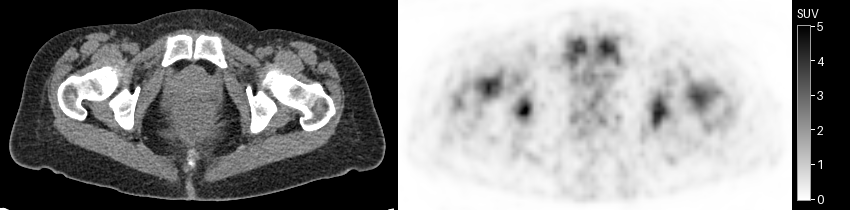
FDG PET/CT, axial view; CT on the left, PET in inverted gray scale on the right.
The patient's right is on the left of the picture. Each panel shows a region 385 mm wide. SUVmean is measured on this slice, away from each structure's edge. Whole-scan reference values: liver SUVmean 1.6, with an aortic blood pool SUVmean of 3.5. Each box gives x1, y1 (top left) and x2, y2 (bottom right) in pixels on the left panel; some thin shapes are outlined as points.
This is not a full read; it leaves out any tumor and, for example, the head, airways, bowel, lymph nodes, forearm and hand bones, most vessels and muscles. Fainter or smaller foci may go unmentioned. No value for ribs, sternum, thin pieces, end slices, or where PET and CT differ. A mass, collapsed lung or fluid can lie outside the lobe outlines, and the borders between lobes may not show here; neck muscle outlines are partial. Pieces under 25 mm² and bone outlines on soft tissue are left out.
Pelvis.
Outlined structures:
Left iliac or femoral artery: x1=264 y1=47 x2=273 y2=54
Right iliac or femoral artery: x1=121 y1=42 x2=128 y2=49
Left iliac or femoral vein: x1=255 y1=49 x2=265 y2=57
Right iliac or femoral vein: x1=129 y1=44 x2=137 y2=51
Left gluteus maximus: x1=209 y1=133 x2=323 y2=180; SUVmean 0.7
Right gluteus maximus: outline 58,119 89,125 140,145 165,159 173,172 170,177 158,177 81,146 60,131; SUVmean 0.7
Left iliopsoas: x1=275 y1=50 x2=303 y2=75; SUVmean 0.6
Right iliopsoas: x1=95 y1=44 x2=120 y2=61; SUVmean 0.6
Left hip bone: x1=246 y1=87 x2=276 y2=132 and x1=195 y1=35 x2=226 y2=68; SUVmean 3.1 away from the focus
Right hip bone: x1=110 y1=87 x2=139 y2=129 and x1=161 y1=35 x2=191 y2=66; SUVmean 3.0
Left femur: x1=262 y1=69 x2=334 y2=130; SUVmean 1.8
Right femur: x1=57 y1=65 x2=122 y2=119; SUVmean 2.0
There is a focus of increased uptake over the left hip bone (peak SUV 4.3 in this picture), at x1=205 y1=44 x2=211 y2=51.